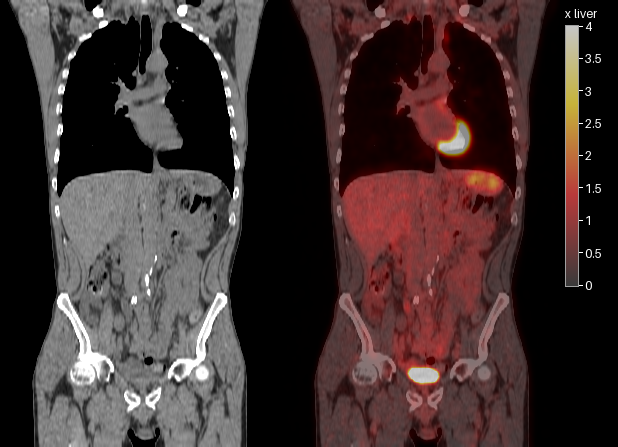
FDG PET/CT, coronal view; left: CT; right: fused PET/CT.
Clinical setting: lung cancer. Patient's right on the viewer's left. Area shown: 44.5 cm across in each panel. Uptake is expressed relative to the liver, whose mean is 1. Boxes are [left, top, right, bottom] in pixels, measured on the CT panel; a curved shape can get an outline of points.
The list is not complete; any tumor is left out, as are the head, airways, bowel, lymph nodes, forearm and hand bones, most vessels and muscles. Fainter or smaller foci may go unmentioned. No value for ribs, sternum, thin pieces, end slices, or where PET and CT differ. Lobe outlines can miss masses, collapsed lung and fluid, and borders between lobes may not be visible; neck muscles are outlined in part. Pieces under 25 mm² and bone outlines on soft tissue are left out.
The plane lies in the middle of the trunk.
Urinary bladder [119, 366, 157, 383]: peak over 4 x liver, where the scale ends. The liver is at [61, 172, 148, 268] and [170, 169, 183, 177], mean uptake on this slice 1.0 times the whole liver's mean. The left lower lobe is at [158, 119, 233, 193], mean uptake 0.3 times the liver's. Right lower lobe [57, 122, 152, 193]: mean uptake 0.2 times the liver's. The right middle lobe is at [61, 100, 128, 127], mean uptake 0.2 times the liver's. The left upper lobe is at [160, 25, 227, 130], mean uptake 0.2 times the liver's. Right upper lobe, [63, 19, 139, 105], mean uptake 0.2 times the liver's. Pancreas, [163, 191, 175, 215], mean uptake 0.9 times the liver's. The stomach is at [179, 172, 220, 196] and [160, 175, 172, 180], mean uptake 1.8 times the liver's. The myocardium is at [164, 128, 184, 149], peak over 4 x liver, where the scale ends. Left atrium [134, 103, 172, 143]: mean uptake 0.9 times the liver's. Left ventricle: [169, 134, 172, 140]. The aorta is at [141, 194, 157, 274] and [148, 56, 167, 71], mean uptake 0.8 times the liver's. Left common iliac artery: [145, 288, 150, 299]. Left iliac artery: [173, 341, 176, 346]. Right iliac artery at [130, 297, 137, 305] and [111, 334, 114, 343]. Left external iliac or femoral vein at [170, 347, 176, 358]. The left iliac vein is at [138, 294, 141, 302]. Right external iliac vein at [110, 344, 114, 352]. Inferior vena cava, [123, 191, 142, 271] and [130, 172, 135, 180], mean uptake 0.8 times the liver's. Pulmonary artery [121, 78, 166, 102]: mean uptake 0.7 times the liver's. Left gluteus medius, [216, 316, 238, 368], mean uptake 0.3 times the liver's. The right gluteus medius is at [38, 322, 61, 377], mean uptake 0.3 times the liver's. Left gluteus minimus, [208, 319, 224, 371], mean uptake 0.2 times the liver's. Right gluteus minimus [62, 313, 75, 362]: mean uptake 0.4 times the liver's. The left iliopsoas is at [178, 319, 204, 355] and [195, 381, 211, 399], mean uptake 0.3 times the liver's. The right iliopsoas is at [84, 309, 111, 355] and [75, 391, 86, 402], mean uptake 0.4 times the liver's. The left ilium is at outline 217,294 224,294 226,302 216,313 209,333 205,338 204,358 198,358 196,347 199,334, mean uptake 0.4 times the liver's. Left hip bone, [168, 359, 192, 380], mean uptake 0.5 times the liver's. Left pubic bone, [146, 388, 160, 408], mean uptake 0.5 times the liver's. The right ilium and acetabulum are at outline 60,294 67,294 69,302 87,334 91,352 99,353 100,356 107,356 109,359 113,369 112,377 109,380 99,380 95,369 88,365 87,362 81,362 81,359 78,358 80,341 71,319 63,312 62,308 59,308 57,300, mean uptake 0.5 times the liver's. The right pubic bone is at [124, 391, 139, 412], mean uptake 0.7 times the liver's. The left clavicle is at [178, 6, 186, 15]. The right clavicle is at [93, 9, 102, 18]. The left femur is at [195, 366, 208, 380]. The right femur is at [70, 363, 94, 383], mean uptake 0.2 times the liver's. Right ribs: [99, 19, 107, 27] and [80, 34, 90, 40] and [68, 53, 74, 58] and [63, 69, 67, 77] and [59, 84, 63, 93] and [56, 103, 61, 115] and [57, 125, 62, 133] and [54, 150, 58, 162] and [52, 178, 56, 190] and [56, 206, 58, 215]. Left ribs: [182, 25, 191, 30] and [200, 34, 207, 43] and [214, 53, 219, 62] and [221, 72, 227, 77] and [225, 88, 229, 96] and [228, 106, 233, 115] and [230, 128, 235, 140] and [234, 156, 238, 168] and [233, 188, 237, 199] and [230, 213, 235, 224].